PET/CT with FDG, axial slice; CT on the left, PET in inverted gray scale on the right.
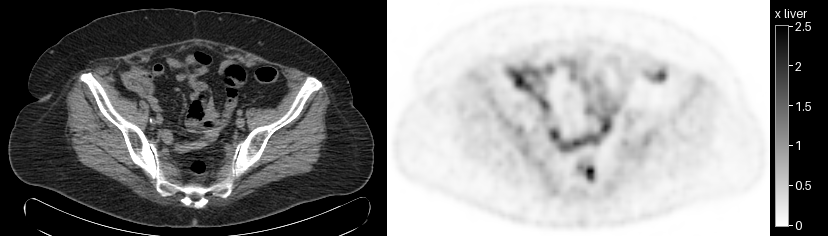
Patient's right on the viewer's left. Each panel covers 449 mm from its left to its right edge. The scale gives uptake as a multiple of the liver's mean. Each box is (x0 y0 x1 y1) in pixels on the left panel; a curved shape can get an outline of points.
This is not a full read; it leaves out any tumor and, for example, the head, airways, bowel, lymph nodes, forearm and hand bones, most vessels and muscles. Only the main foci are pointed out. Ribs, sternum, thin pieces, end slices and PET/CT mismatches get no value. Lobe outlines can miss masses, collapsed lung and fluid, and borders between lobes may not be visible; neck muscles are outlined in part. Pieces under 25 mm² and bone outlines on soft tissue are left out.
The slice passes through the pelvis.
Left iliac artery: (237 110 242 115). Right iliac artery: (150 117 154 123). Left iliac vein at (236 117 244 127). Right iliac vein at (155 116 162 124). The left gluteus maximus is at outline 309,149 315,150 317,156 307,170 271,180 241,197 233,195 238,185 268,166, about 0.2 x liver. The right gluteus maximus is at outline 74,139 93,146 128,171 151,183 159,199 149,200 82,162 73,149, about 0.3 x liver. Left gluteus medius, (265 98 325 160), about 0.3 x liver. Right gluteus medius outline 76,90 81,93 98,124 126,149 127,159 116,157 72,131 68,120 68,100: about 0.4 x liver. The left gluteus minimus is at (279 118 297 132). Right gluteus minimus at outline 83,85 88,88 99,109 117,129 118,134 107,128 96,117 82,90. The left iliopsoas muscle is at outline 295,85 300,86 300,93 283,116 256,128 248,124 244,115 248,109 262,110 276,106, about 0.3 x liver. Right iliopsoas muscle (104 84 148 126): about 0.4 x liver. Left iliac bone, outline 308,78 317,80 320,87 308,96 292,120 270,135 260,156 237,175 236,161 241,145 255,129 283,117 292,108, about 0.7 x liver. The right iliac bone is at outline 83,74 90,74 102,88 112,107 141,131 153,157 154,176 134,162 122,131 103,114 89,86 81,80, about 0.7 x liver. Sacrum outline 158,166 164,180 179,187 209,188 224,181 233,171 230,192 222,197 208,190 203,196 207,201 201,207 196,207 192,202 186,204 182,201 186,195 181,190 167,195 162,195 157,190 and (152 147 158 163): about 0.6 x liver.
There is also increased uptake at (130 77 135 84) and (200 169 205 175) (highest among them: peak above the display maximum of 2.5 x liver), outside the named organs.